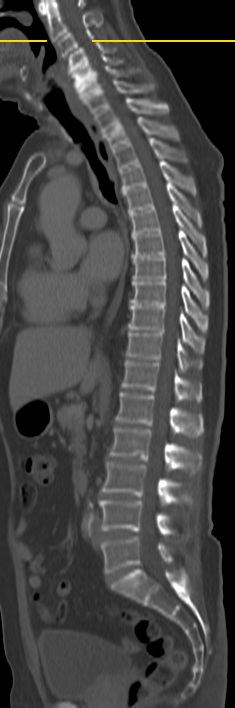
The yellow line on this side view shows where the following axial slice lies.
Level: C3.
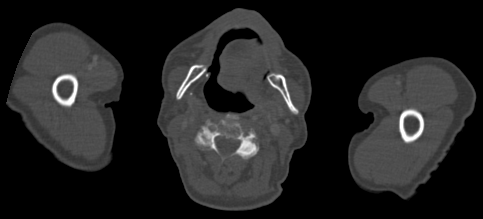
CT, axial slice, bone window.
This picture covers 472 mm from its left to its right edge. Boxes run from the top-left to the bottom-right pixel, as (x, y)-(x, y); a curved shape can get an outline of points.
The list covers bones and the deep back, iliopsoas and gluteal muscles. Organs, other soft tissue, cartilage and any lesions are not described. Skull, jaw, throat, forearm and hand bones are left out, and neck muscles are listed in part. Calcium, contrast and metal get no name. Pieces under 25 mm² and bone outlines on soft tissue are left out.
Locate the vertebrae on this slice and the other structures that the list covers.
Labeled structures:
- Part of C2: (226, 115)-(237, 118)
- C3 vertebra: (195, 121)-(257, 157)
- Left humerus: (399, 107)-(424, 143)
- Right humerus: (52, 72)-(78, 107)